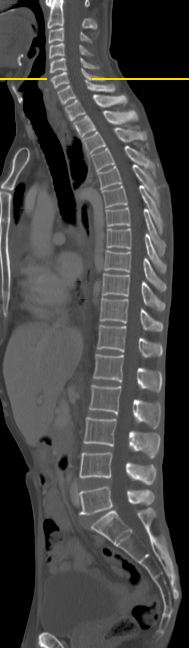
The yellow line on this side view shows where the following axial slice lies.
The slice is at C6.
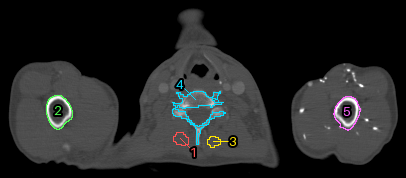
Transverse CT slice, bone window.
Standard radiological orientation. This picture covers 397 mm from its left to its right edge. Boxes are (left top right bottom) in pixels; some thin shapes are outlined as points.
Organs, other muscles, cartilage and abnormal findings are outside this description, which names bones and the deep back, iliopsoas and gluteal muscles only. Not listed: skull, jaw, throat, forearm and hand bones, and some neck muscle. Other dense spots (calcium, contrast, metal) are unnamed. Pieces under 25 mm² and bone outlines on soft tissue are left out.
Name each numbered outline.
1: right paraspinal muscles (part)
2: right humerus
3: left paraspinal muscles (part)
4: C6
5: left humerus
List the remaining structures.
Right scapula: (63 144 70 151)